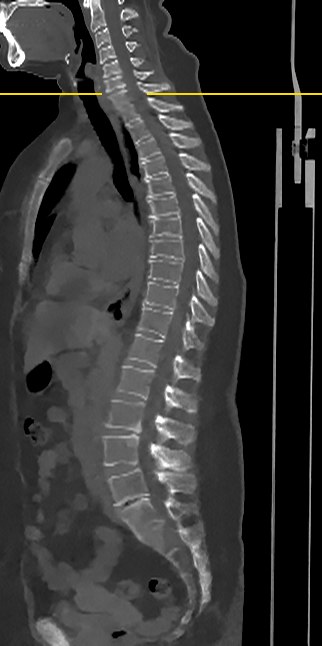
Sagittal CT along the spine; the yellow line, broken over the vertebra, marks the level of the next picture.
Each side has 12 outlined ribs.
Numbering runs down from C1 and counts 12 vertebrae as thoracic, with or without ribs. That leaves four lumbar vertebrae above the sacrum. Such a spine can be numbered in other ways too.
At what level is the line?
The slice is at C7.
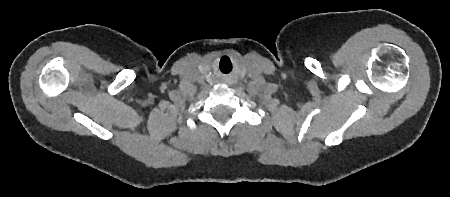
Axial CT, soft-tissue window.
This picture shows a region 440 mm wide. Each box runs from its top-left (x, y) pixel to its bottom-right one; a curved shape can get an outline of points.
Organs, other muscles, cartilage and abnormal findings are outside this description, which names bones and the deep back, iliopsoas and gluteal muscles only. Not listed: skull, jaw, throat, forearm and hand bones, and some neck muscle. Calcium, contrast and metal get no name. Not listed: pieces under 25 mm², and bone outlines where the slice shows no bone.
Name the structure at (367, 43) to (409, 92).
Left humerus.
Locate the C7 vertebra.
Outline (222, 92) (232, 92) (239, 99) (253, 102) (253, 106) (248, 105) (243, 113) (244, 120) (234, 123) (229, 129) (228, 122) (234, 113) (244, 108) (244, 101) (239, 100) (238, 106) (207, 109) (201, 103) (190, 111) (191, 106) (204, 101) (210, 93) and (201, 116) to (221, 131).
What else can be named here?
Right deep back muscles: (189, 127) to (217, 150)
Right scapula: outline (75, 113) (83, 113) (96, 124) (108, 130) (112, 135) (111, 140) (99, 137) (91, 129) (79, 123) (73, 117)
Left scapula: (337, 70) to (375, 95) and outline (359, 104) (366, 107) (364, 115) (344, 130) (338, 143) (327, 146) (324, 143) (325, 138) (341, 127) and (301, 112) to (318, 138)
Right clavicle: (105, 69) to (137, 94)
Part of T1: (244, 110) to (260, 124) and (187, 118) to (198, 129)
Right humerus: (38, 56) to (71, 98)
Left deep back muscles: (230, 125) to (260, 150)
Left clavicle: (304, 56) to (323, 77)